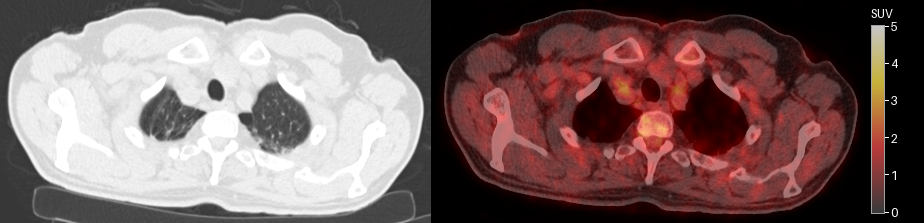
PET/CT with FDG, transverse slice (lung window); left: CT; right: fused PET/CT.
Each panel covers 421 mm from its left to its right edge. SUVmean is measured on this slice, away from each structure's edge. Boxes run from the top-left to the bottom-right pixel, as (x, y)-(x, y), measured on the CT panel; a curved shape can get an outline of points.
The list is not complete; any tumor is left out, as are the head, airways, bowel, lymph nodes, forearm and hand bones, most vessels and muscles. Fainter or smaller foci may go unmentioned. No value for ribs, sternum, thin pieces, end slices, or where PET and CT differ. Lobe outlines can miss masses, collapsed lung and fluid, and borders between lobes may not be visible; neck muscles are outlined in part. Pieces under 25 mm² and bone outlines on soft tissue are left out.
Level of the thoracic inlet.
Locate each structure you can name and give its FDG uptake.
The left upper lobe is at (238, 82)-(309, 153), SUVmean 0.6. Right upper lobe, (140, 86)-(203, 141), SUVmean 0.5. The left thyroid lobe is at (222, 70)-(235, 86). The right thyroid lobe is at (213, 65)-(221, 81). Left deep back muscles, (223, 159)-(254, 182), SUVmean 0.9. Right deep back muscles (175, 154)-(209, 179): SUVmean 1.1. Left clavicle (240, 41)-(270, 64): SUVmean 1.8. Right clavicle (166, 38)-(207, 62): SUVmean 1.3. The left scapula is at outline (375, 121) (382, 123) (385, 131) (371, 143) (360, 172) (365, 188) (363, 193) (349, 196) (353, 181) (349, 173) (318, 183) (301, 180) (302, 177) (297, 175) (307, 168) (312, 175) (328, 178) (354, 163) (361, 154) (364, 130), SUVmean 1.0. Right scapula, outline (60, 88) (68, 90) (73, 98) (81, 131) (110, 154) (78, 142) (67, 151) (67, 170) (55, 164) (56, 138) (62, 119) (49, 107) (48, 101) (50, 95), SUVmean 1.1. Vertebrae (parts of two levels) (203, 111)-(237, 136) and (198, 137)-(209, 147) and (226, 142)-(237, 148) and (180, 145)-(199, 159) and outline (204, 148) (209, 148) (214, 152) (234, 149) (220, 163) (216, 184) (210, 182) (210, 177) (214, 173) (214, 160) and (237, 151)-(254, 165): SUVmean 2.1. The right ribs are at (141, 79)-(165, 101) and (126, 128)-(143, 147) and (169, 149)-(178, 158). Left ribs: (278, 76)-(303, 101) and (310, 126)-(325, 144) and (253, 151)-(291, 168).